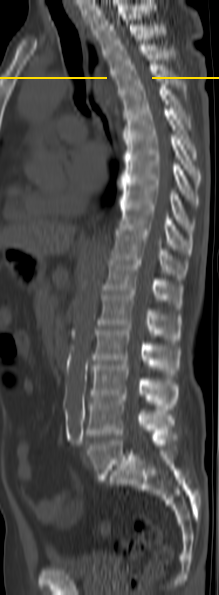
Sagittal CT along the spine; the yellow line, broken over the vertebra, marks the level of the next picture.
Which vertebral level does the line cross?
The slice is at T4.
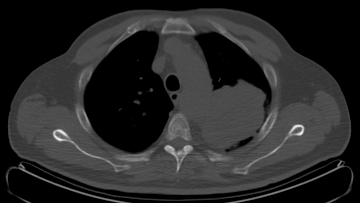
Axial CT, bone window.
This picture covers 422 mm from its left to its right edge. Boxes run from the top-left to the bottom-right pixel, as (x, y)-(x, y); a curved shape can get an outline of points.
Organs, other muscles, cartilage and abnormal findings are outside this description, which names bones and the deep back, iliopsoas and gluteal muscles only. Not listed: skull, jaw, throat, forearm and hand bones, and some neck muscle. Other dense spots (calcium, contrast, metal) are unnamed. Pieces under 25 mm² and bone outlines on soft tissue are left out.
Anatomy:
T4 vertebra: (167, 114)-(190, 140) and outline (164, 147) (172, 148) (176, 151) (191, 147) (192, 149) (184, 156) (177, 171) (176, 158) (166, 151)
Part of T5: (183, 145)-(190, 148)
Left 2nd rib: (222, 30)-(249, 53)
Left 3rd rib: (264, 66)-(276, 86)
Left 4th rib: (259, 110)-(276, 140)
Left 5th rib: (207, 151)-(232, 160)
Right 2nd rib: (108, 30)-(130, 51)
Right 3rd rib: (79, 70)-(90, 87)
Right 4th rib: (76, 106)-(90, 132)
Right 5th rib: (118, 150)-(153, 161)
Sternum: (161, 18)-(194, 34)
Left scapula: outline (295, 124) (303, 126) (302, 134) (288, 137) (275, 151) (253, 163) (247, 172) (234, 170) (236, 167) (242, 167) (272, 151) (282, 142)
Right scapula: outline (56, 129) (66, 132) (82, 150) (89, 154) (102, 157) (114, 164) (129, 166) (115, 170) (108, 162) (85, 154) (71, 142) (58, 141) (53, 136)
Left deep back muscles: (183, 155)-(209, 175)
Right deep back muscles: (149, 154)-(175, 174)